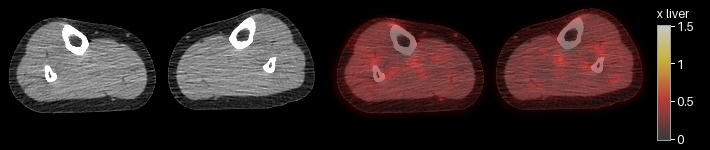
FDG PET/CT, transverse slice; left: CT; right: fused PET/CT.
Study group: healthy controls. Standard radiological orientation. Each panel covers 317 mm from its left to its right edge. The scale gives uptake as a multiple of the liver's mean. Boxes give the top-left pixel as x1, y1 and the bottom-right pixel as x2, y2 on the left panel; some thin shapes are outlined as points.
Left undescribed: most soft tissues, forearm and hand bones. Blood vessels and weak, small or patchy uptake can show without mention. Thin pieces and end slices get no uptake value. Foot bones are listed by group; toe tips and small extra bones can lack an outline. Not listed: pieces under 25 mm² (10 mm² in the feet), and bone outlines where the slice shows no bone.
The slice passes through the lower legs.
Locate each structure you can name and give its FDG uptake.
Outlined structures:
- Left fibula: x1=263 y1=57 x2=275 y2=72
- Right fibula: x1=44 y1=65 x2=56 y2=82
- Left tibia: x1=229 y1=18 x2=255 y2=49; mean uptake 0.1 times the liver's
- Right tibia: x1=62 y1=24 x2=88 y2=55; mean uptake 0.1 times the liver's